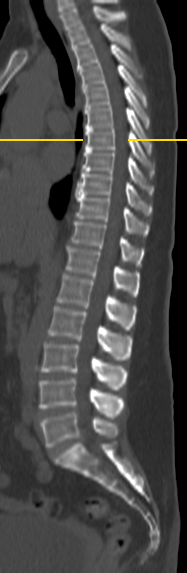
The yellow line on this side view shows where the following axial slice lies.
The line runs through the body of T7.
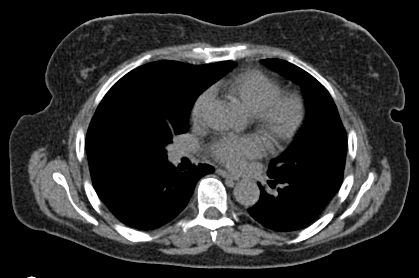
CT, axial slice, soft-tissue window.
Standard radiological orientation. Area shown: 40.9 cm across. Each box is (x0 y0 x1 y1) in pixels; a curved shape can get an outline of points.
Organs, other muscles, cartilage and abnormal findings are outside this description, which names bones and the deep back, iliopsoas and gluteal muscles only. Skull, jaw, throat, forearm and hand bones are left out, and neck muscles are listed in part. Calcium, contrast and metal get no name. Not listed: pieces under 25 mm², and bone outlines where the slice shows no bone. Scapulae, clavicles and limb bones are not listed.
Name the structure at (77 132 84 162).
Right 5th rib.
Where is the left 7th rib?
Outline 326,215 331,215 330,219 316,233 297,242 288,242 294,240 300,232.
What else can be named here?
Right 7th rib: (118 227 156 240)
Right 6th rib: (85 183 100 214)
Right 4th rib: outline 148,55 134,68 123,74 94,105 98,93 112,77
Left 6th rib: (339 177 351 203)
Part of T6: (211 230 216 239)
T7 vertebra: (182 178 233 231)
Right deep back muscles: (171 227 208 246)
Left deep back muscles: (218 227 256 246)
Sternum: (203 47 236 61)
Left 4th rib: (289 56 334 97)
Left 5th rib: (349 132 356 159)